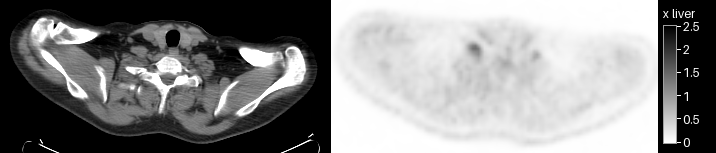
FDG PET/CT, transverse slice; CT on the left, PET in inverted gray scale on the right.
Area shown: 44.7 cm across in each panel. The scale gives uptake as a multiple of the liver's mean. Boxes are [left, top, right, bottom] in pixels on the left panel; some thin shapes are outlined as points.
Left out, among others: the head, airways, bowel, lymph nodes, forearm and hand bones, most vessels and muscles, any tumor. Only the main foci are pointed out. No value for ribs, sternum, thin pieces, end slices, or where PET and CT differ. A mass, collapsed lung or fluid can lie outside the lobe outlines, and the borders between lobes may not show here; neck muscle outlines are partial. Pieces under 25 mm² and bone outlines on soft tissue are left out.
Level of the thoracic inlet.
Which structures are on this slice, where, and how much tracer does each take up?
| Structure | Location | Uptake |
|---|---|---|
| left lobe of the thyroid | [180, 31, 191, 47] | - |
| right lobe of the thyroid | [155, 29, 167, 48] | - |
| left paraspinal muscles | [168, 87, 193, 112] | about 0.4 x liver |
| right paraspinal muscles | [138, 84, 158, 108] | about 0.4 x liver |
| left clavicle | [240, 48, 280, 67] | about 0.2 x liver |
| right clavicle | [56, 23, 96, 43] | about 0.4 x liver |
| left scapula | outline 290,47 295,47 303,59 304,72 299,81 271,91 244,114 238,114 229,106 217,111 222,95 230,86 230,96 238,102 258,92 276,73 278,58 | about 0.3 x liver |
| right scapula | outline 40,19 51,20 55,25 57,50 73,69 87,77 92,76 97,69 101,72 105,82 104,96 94,91 86,97 79,97 70,91 65,77 38,52 30,41 33,27 | about 0.4 x liver |
| vertebrae (parts of three levels) | [155, 57, 189, 72] and outline 144,72 157,74 166,86 172,85 181,76 195,77 197,85 176,83 170,87 165,95 163,108 159,112 161,93 152,82 140,78 140,74 and [137, 87, 141, 92] | about 0.6 x liver |
| right rib | [126, 67, 144, 73] | - |